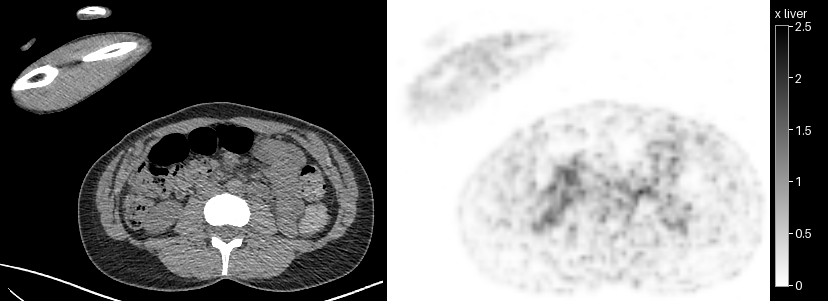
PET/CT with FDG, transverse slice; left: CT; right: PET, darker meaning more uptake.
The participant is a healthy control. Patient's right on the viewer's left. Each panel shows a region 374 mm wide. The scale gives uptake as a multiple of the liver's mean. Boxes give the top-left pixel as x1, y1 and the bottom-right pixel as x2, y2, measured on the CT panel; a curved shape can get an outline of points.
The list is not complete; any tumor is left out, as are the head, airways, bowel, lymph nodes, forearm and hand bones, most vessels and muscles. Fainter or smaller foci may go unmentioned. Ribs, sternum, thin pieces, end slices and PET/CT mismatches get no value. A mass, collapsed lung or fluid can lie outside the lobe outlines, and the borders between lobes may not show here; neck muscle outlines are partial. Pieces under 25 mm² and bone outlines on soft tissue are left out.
The slice passes through the abdomen.
| Structure | Location | Uptake |
|---|---|---|
| right kidney | x1=145 y1=203 x2=178 y2=232 | - |
| aorta | x1=226 y1=179 x2=241 y2=192 | - |
| IVC | x1=205 y1=184 x2=218 y2=191 | - |
| left paraspinal muscles | x1=231 y1=242 x2=289 y2=277 | about 0.2 x liver |
| right paraspinal muscles | x1=162 y1=242 x2=220 y2=277 | about 0.2 x liver |
| left psoas muscle | x1=251 y1=201 x2=275 y2=232 | about 0.3 x liver |
| right psoas muscle | x1=176 y1=197 x2=203 y2=232 | about 0.4 x liver |
| vertebra | x1=204 y1=194 x2=249 y2=226 and outline 213,238 217,238 224,244 229,244 236,239 241,241 238,246 229,251 226,273 222,273 222,253 218,247 211,243 | about 0.7 x liver |